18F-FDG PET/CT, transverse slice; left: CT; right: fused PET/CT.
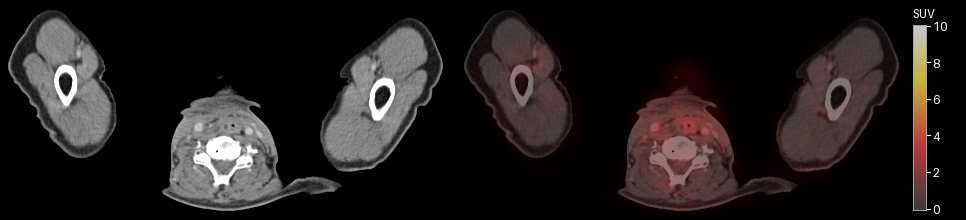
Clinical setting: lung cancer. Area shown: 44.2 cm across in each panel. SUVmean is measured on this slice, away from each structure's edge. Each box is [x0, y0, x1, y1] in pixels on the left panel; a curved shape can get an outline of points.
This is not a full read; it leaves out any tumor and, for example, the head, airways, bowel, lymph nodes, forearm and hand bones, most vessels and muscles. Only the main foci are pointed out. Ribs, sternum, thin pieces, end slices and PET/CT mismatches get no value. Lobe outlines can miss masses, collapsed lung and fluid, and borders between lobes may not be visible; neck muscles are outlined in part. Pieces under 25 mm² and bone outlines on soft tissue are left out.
Middle of the neck.
Left humerus, [369, 76, 394, 120], SUVmean about 0.3. Right humerus, [54, 63, 76, 106], SUVmean about 0.5. Cervical vertebrae (parts of two levels) outline 217,137 229,137 238,143 238,156 249,156 252,160 249,167 236,168 227,184 214,184 216,180 211,169 194,162 194,157 209,160 222,176 233,170 238,156 211,156 213,148 210,142 and [206, 143, 212, 155] and [246, 145, 256, 153] and [194, 154, 209, 159]: SUVmean about 1.0.
Focal uptake in the middle of the neck, near the midline, in front of the spine, at [229, 120, 237, 127]: peak SUV 2.8 in this picture.